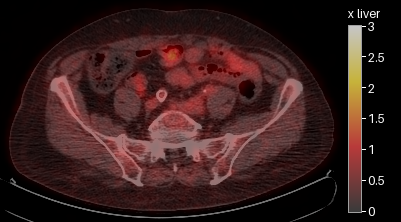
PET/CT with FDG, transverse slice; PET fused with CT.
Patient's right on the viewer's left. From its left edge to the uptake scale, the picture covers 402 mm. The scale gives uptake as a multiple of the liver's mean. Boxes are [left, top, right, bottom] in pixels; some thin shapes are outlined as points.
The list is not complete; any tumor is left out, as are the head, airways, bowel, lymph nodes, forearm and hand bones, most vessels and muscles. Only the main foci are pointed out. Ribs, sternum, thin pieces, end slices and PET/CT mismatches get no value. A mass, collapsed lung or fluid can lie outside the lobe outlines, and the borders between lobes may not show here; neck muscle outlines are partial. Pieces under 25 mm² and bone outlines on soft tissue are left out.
Pelvis.
[{"structure": "left iliac artery", "location": "[201, 86, 211, 95]"}, {"structure": "right iliac artery", "location": "[156, 89, 166, 101]"}, {"structure": "left iliac vein", "location": "[175, 101, 202, 114]", "uptake": "mean uptake 0.8 times the liver's"}, {"structure": "right iliac vein", "location": "[144, 99, 157, 110]"}, {"structure": "left deep back muscles", "location": "[179, 163, 208, 184]", "uptake": "mean uptake 0.4 times the liver's"}, {"structure": "right deep back muscles", "location": "[143, 162, 170, 185]", "uptake": "mean uptake 0.4 times the liver's"}, {"structure": "right gluteus maximus", "location": "outline 78,168 89,170 102,179 119,181 122,185 120,187 111,187 95,177 79,172"}, {"structure": "left gluteus medius", "location": "outline 298,99 303,105 303,121 296,140 286,149 250,168 237,168 236,162 244,150 275,126", "uptake": "mean uptake 0.3 times the liver's"}, {"structure": "right gluteus medius", "location": "outline 50,101 60,108 79,133 116,162 118,169 115,173 105,172 70,156 51,143 46,132 45,115", "uptake": "mean uptake 0.3 times the liver's"}, {"structure": "left psoas", "location": "[206, 87, 233, 116]", "uptake": "mean uptake 0.3 times the liver's"}, {"structure": "left iliacus", "location": "outline 278,90 277,107 269,119 241,132 230,130 241,117 265,111", "uptake": "mean uptake 0.3 times the liver's"}, {"structure": "right psoas", "location": "[114, 89, 140, 119]", "uptake": "mean uptake 0.3 times the liver's"}, {"structure": "right iliacus", "location": "outline 76,93 80,95 88,114 118,125 120,132 104,133 87,123 80,114 75,100", "uptake": "mean uptake 0.4 times the liver's"}, {"structure": "left ilium", "location": "outline 289,79 301,85 297,96 274,122 242,147 233,160 230,174 218,183 211,184 214,178 212,169 226,152 229,135 252,132 269,122 277,110 282,91", "uptake": "mean uptake 0.5 times the liver's"}, {"structure": "right ilium", "location": "outline 62,76 65,76 80,116 88,125 105,136 122,135 122,149 141,170 141,185 123,177 121,167 110,152 82,127 51,89 51,82", "uptake": "mean uptake 0.6 times the liver's"}, {"structure": "sacrum", "location": "[123, 134, 228, 161]", "uptake": "mean uptake 0.5 times the liver's"}, {"structure": "vertebra", "location": "[148, 112, 200, 136]", "uptake": "mean uptake 0.6 times the liver's"}]